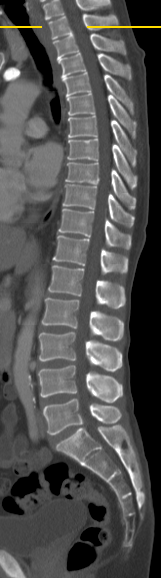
Sagittal CT along the spine; the yellow line, broken over the vertebra, marks the level of the next picture.
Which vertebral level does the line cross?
The line runs through the body of T2.
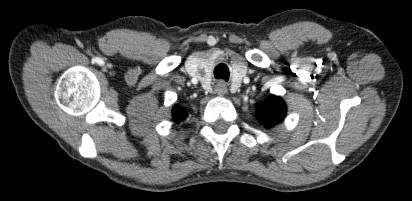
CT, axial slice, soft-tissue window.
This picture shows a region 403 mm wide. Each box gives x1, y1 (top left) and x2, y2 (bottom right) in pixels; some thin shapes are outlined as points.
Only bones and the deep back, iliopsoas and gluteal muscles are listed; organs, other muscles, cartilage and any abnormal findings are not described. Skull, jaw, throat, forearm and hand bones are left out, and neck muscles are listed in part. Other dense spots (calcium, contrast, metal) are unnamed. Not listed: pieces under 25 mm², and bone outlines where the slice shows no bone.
Structures:
- T2 vertebra: x1=204 y1=97 x2=235 y2=121 and outline 204,128 219,136 237,128 238,132 229,140 221,161 212,142 202,135 201,130
- Part of T3: x1=241 y1=134 x2=255 y2=146 and x1=229 y1=125 x2=237 y2=129
- Left 1st rib: x1=270 y1=85 x2=285 y2=95
- Left 2nd rib: x1=286 y1=114 x2=297 y2=129
- Left 3rd rib: x1=243 y1=124 x2=268 y2=143
- Right 1st rib: x1=164 y1=91 x2=175 y2=104
- Right 2nd rib: x1=156 y1=122 x2=169 y2=135
- Left clavicle: x1=245 y1=48 x2=269 y2=66
- Right clavicle: x1=156 y1=55 x2=181 y2=73
- Right humerus: x1=55 y1=66 x2=99 y2=116
- Left scapula: outline 353,97 358,97 359,102 345,114 335,140 335,150 343,158 335,163 323,142 307,146 307,143 326,138 339,123 341,102
- Right scapula: x1=83 y1=100 x2=124 y2=125 and x1=79 y1=134 x2=96 y2=157
- Left deep back muscles: x1=227 y1=142 x2=254 y2=167
- Right deep back muscles: x1=184 y1=140 x2=215 y2=164